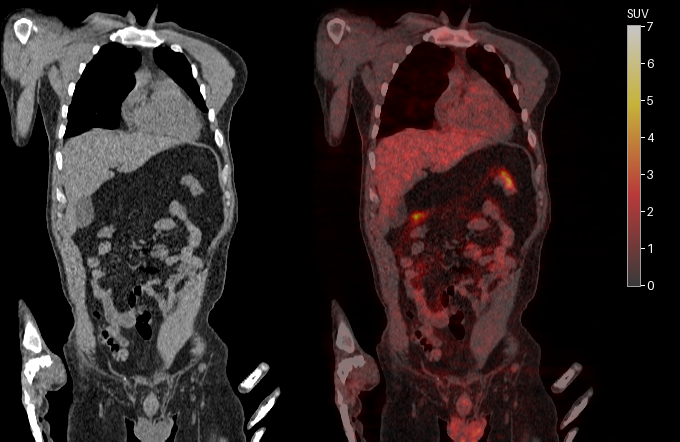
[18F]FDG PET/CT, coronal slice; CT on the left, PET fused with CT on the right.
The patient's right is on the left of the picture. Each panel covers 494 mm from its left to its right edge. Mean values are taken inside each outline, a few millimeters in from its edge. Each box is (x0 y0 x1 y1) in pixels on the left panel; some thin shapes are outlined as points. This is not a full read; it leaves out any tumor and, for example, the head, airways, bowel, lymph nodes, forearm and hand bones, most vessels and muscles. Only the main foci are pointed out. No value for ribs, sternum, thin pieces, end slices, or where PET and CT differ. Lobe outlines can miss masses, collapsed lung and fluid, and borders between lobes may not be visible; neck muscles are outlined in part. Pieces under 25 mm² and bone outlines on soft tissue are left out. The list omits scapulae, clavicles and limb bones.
The plane lies in the front part of the trunk.
[{"structure": "gallbladder", "location": "(75 197 93 227)", "uptake": "SUVmean 0.9, below the liver"}, {"structure": "liver", "location": "outline 92,129 104,129 105,131 111,131 115,135 118,133 124,133 125,135 139,133 150,137 169,137 170,139 179,140 179,143 151,154 143,164 130,171 117,169 117,162 114,166 111,166 109,169 114,172 111,177 103,181 88,196 81,196 76,200 74,210 76,226 73,233 68,235 65,229 65,208 67,207 68,199 65,196 62,152 68,139 83,135", "uptake": "SUVmean 1.7"}, {"structure": "right middle lobe", "location": "(64 88 128 136)", "uptake": "SUVmean 0.5, well below the liver"}, {"structure": "left upper lobe", "location": "outline 154,49 169,49 182,54 190,66 191,78 198,88 207,111 198,108 187,92 156,63", "uptake": "SUVmean 0.4, well below the liver"}, {"structure": "right upper lobe", "location": "(75 43 140 91)", "uptake": "SUVmean 0.4, well below the liver"}, {"structure": "right atrium", "location": "(121 86 140 119)", "uptake": "SUVmean 0.9, below the liver"}, {"structure": "right ventricle", "location": "(133 79 198 136)", "uptake": "SUVmean 1.2, below the liver"}, {"structure": "aorta", "location": "(136 73 146 83)"}, {"structure": "sternum", "location": "(120 26 160 46)"}, {"structure": "right ribs", "location": "(110 36 114 40) and (93 47 99 53) and (80 64 84 74) and (68 82 74 95) and (62 105 67 117) and (59 125 64 136) and (56 152 61 168) and (57 189 61 199)"}, {"structure": "left ribs", "location": "(172 45 181 51) and (192 66 196 78) and (200 84 204 98) and (208 109 213 121) and (215 131 222 145)"}]